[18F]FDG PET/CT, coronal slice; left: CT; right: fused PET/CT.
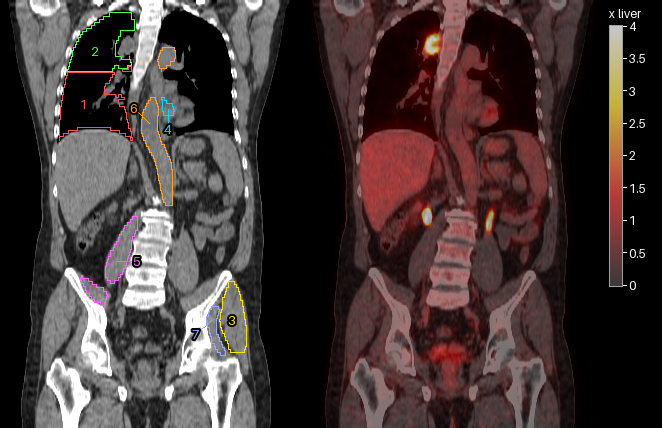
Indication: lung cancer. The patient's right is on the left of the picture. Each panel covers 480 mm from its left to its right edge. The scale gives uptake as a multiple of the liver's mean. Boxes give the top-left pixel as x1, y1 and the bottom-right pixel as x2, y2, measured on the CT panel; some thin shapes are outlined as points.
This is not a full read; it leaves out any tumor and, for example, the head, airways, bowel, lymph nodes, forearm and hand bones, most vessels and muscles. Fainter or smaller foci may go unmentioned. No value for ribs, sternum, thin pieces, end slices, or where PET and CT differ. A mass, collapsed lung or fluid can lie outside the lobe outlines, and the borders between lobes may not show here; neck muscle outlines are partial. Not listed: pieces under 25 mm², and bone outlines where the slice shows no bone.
The plane lies in the middle of the trunk.
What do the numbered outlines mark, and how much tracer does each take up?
1: lower lobe of the right lung, about 0.3 x liver
2: upper lobe of the right lung, about 0.2 x liver
3: left gluteus medius, about 0.2 x liver
4: left atrium
5: right iliopsoas muscle, about 0.3 x liver
6: aorta, about 0.7 x liver
7: left gluteus minimus, about 0.2 x liver
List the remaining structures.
Left adrenal: x1=176 y1=159 x2=186 y2=180
Right adrenal: x1=127 y1=172 x2=135 y2=180
Right kidney: x1=108 y1=203 x2=115 y2=211
Liver: x1=56 y1=128 x2=130 y2=230; here 1.0 times the whole liver's mean
Lower lobe of the left lung: x1=176 y1=109 x2=232 y2=133; about 0.2 x liver
Upper lobe of the left lung: x1=160 y1=12 x2=232 y2=118; about 0.2 x liver
Pancreas: x1=185 y1=162 x2=205 y2=183; about 0.6 x liver
Spleen: x1=205 y1=131 x2=242 y2=196; about 0.7 x liver
Stomach with its contents: x1=178 y1=137 x2=205 y2=155; about 0.8 x liver
Heart muscle: x1=176 y1=103 x2=192 y2=124
IVC: x1=130 y1=159 x2=137 y2=174
Portal or splenic vein: x1=183 y1=162 x2=188 y2=168
Pulmonary artery: x1=170 y1=62 x2=182 y2=71
Right gluteus medius: x1=42 y1=278 x2=73 y2=368; about 0.3 x liver
Right gluteus minimus: outline 79,303 85,309 87,316 82,340 74,355 69,355 68,358 60,358 66,352 74,336 78,321; about 0.4 x liver
Left iliopsoas muscle: x1=170 y1=231 x2=216 y2=311; about 0.2 x liver
Left iliac bone and acetabulum: outline 222,272 229,272 231,277 207,312 205,327 210,344 209,349 196,353 194,371 182,371 180,374 182,344 187,333 187,312 195,309 196,306 200,306 214,293; about 0.2 x liver
Left ischiopubic ramus and ischium: x1=165 y1=384 x2=172 y2=399
Right iliac bone and acetabulum: outline 65,269 73,269 86,296 93,300 94,303 98,303 103,309 106,319 104,340 107,344 111,374 105,374 104,371 96,371 93,368 91,356 86,355 81,349 89,316 83,300 80,299 77,291 74,290 74,287 66,277; about 0.4 x liver
Right ischium: x1=119 y1=387 x2=126 y2=399
Sacrum: x1=123 y1=291 x2=164 y2=308; about 0.6 x liver
Left clavicle: x1=197 y1=0 x2=204 y2=5
Right clavicle: x1=94 y1=0 x2=101 y2=5
Left femur: x1=191 y1=347 x2=241 y2=427; about 0.1 x liver
Right femur: x1=47 y1=359 x2=89 y2=427 and x1=82 y1=350 x2=94 y2=365; about 0.2 x liver
Left humerus: x1=246 y1=0 x2=260 y2=8
Right humerus: x1=30 y1=0 x2=59 y2=15; about 0.1 x liver
Vertebrae (parts of 10 levels): x1=139 y1=0 x2=162 y2=11 and x1=139 y1=9 x2=160 y2=27 and x1=139 y1=25 x2=158 y2=40 and x1=137 y1=41 x2=154 y2=55 and x1=134 y1=53 x2=150 y2=71 and x1=133 y1=72 x2=142 y2=83 and x1=145 y1=209 x2=167 y2=218 and x1=139 y1=219 x2=172 y2=243 and x1=130 y1=241 x2=167 y2=265 and x1=126 y1=266 x2=164 y2=286; about 0.7 x liver
Right ribs: x1=108 y1=0 x2=127 y2=11 and x1=130 y1=6 x2=134 y2=8 and x1=87 y1=16 x2=96 y2=24 and x1=72 y1=31 x2=79 y2=40 and x1=66 y1=47 x2=70 y2=58 and x1=61 y1=69 x2=65 y2=77 and x1=57 y1=87 x2=61 y2=96 and x1=55 y1=106 x2=59 y2=115 and x1=54 y1=125 x2=58 y2=136 and x1=52 y1=153 x2=55 y2=165 and x1=53 y1=184 x2=56 y2=196
Left ribs: x1=167 y1=0 x2=173 y2=5 and x1=184 y1=6 x2=197 y2=15 and x1=163 y1=9 x2=164 y2=15 and x1=209 y1=19 x2=216 y2=24 and x1=222 y1=34 x2=228 y2=40 and x1=229 y1=50 x2=233 y2=58 and x1=231 y1=69 x2=235 y2=77 and x1=231 y1=91 x2=235 y2=99 and x1=232 y1=109 x2=237 y2=118 and x1=235 y1=131 x2=240 y2=143 and x1=243 y1=159 x2=246 y2=168 and x1=245 y1=187 x2=248 y2=196
Focal uptake in the chest, right of the midline, next to the upper lobe of the right lung and the spine, at x1=119 y1=31 x2=137 y2=55: peak above the display maximum of 4 x liver.
There is increased uptake at x1=118 y1=206 x2=127 y2=224 and x1=181 y1=209 x2=189 y2=230 (highest among them: peak above the display maximum of 4 x liver).